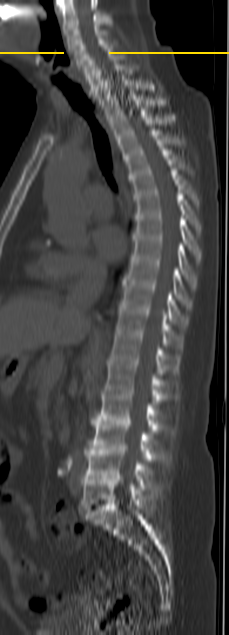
Sagittal CT along the spine; the yellow line, broken over the vertebra, marks the level of the next picture.
The slice is at C4.
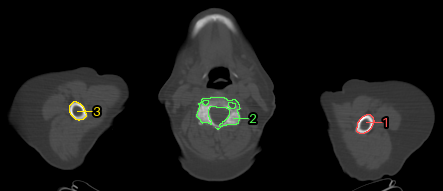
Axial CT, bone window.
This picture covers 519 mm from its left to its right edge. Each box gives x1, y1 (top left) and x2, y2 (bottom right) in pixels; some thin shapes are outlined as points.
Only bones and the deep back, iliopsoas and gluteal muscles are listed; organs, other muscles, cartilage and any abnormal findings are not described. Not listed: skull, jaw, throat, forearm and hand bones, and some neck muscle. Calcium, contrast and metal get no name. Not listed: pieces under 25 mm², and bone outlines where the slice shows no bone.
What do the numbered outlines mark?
1: left humerus
2: C4 vertebra
3: right humerus
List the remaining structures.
Part of C5: x1=212 y1=122 x2=219 y2=127